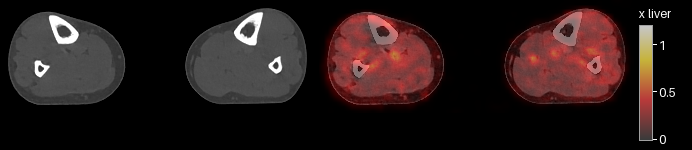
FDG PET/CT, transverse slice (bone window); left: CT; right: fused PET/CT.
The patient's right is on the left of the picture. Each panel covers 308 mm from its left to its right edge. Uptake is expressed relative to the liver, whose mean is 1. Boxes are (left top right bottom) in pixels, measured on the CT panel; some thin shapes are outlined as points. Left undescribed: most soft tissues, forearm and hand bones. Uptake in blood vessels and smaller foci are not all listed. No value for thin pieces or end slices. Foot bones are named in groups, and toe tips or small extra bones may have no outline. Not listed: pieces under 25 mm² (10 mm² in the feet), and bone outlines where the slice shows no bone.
Lower legs.
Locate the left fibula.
At (268 55 283 72).
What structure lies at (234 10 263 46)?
Left tibia, mean uptake 0.1 times the liver's.
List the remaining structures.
Right fibula: (33 60 49 77)
Right tibia: (49 14 78 45); mean uptake 0.2 times the liver's